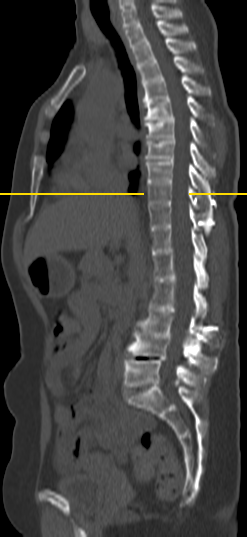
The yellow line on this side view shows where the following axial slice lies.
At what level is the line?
The line crosses the T10 vertebral body.
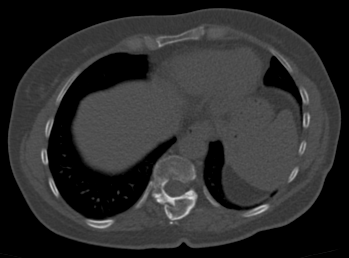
Axial CT, bone window.
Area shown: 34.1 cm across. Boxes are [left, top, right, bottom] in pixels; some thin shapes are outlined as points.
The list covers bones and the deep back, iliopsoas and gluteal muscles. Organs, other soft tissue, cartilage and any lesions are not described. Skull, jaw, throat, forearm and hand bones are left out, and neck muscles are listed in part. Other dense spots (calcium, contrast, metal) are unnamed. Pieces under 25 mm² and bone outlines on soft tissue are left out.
On this slice:
Part of T9: [164, 204, 174, 220]
T10 vertebra: [151, 155, 195, 214]
Part of T11: [184, 189, 197, 199]
Left 5th rib: [270, 49, 291, 71]
Left 6th rib: [299, 86, 307, 103]
Left 7th rib: [304, 112, 309, 126]
Left 8th rib: [299, 140, 306, 153]
Left 9th rib: [288, 166, 298, 182]
Left 10th rib: [244, 204, 269, 216]
Left 11th rib: [203, 188, 219, 207]
Right 5th rib: [56, 72, 78, 100]
Right 6th rib: [45, 118, 52, 136]
Right 7th rib: [41, 149, 47, 163]
Right 8th rib: [48, 177, 58, 196]
Right 9th rib: [85, 218, 112, 228]
Right 10th rib: [135, 184, 151, 208]
Sternum: [166, 31, 191, 43]
Left deep back muscles: [187, 209, 229, 230]
Right deep back muscles: [127, 206, 164, 227]